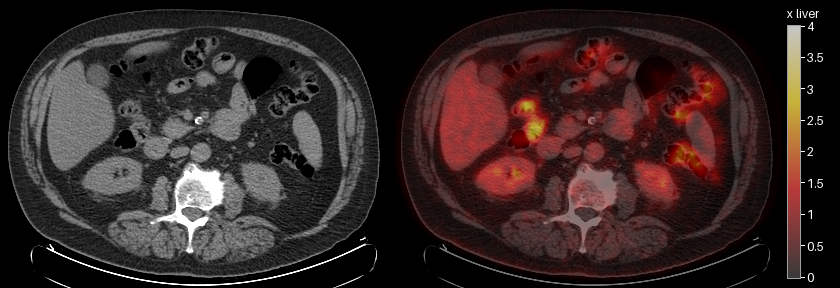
[18F]FDG PET/CT, transverse slice; left: CT; right: fused PET/CT.
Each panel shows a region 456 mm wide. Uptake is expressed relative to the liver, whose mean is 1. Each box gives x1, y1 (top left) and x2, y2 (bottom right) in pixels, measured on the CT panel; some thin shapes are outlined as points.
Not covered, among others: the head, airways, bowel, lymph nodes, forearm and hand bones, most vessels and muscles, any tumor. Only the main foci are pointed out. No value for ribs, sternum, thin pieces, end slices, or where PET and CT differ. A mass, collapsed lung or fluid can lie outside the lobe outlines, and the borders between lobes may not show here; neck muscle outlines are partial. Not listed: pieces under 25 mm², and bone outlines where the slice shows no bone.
Abdominal level.
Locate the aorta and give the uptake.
At x1=190 y1=143 x2=210 y2=161; about 0.9 x liver.
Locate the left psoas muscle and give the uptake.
At x1=225 y1=177 x2=241 y2=216; about 0.3 x liver.
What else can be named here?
Vertebra: outline 184,174 206,175 213,180 216,187 216,203 211,208 205,210 185,206 179,211 191,222 200,218 207,219 192,231 191,252 187,251 189,231 186,225 175,220 156,221 176,211 175,188; about 0.6 x liver
Gallbladder: x1=87 y1=64 x2=109 y2=87
Pancreas: x1=162 y1=117 x2=191 y2=137; about 0.7 x liver
Left kidney: x1=242 y1=162 x2=280 y2=201; about 1.3 x liver
Right kidney: x1=83 y1=156 x2=141 y2=195; about 1.3 x liver
Left paraspinal muscles: x1=195 y1=227 x2=269 y2=259; about 0.3 x liver
Right paraspinal muscles: x1=114 y1=223 x2=186 y2=256; about 0.3 x liver
Liver: x1=47 y1=61 x2=115 y2=170 and x1=128 y1=41 x2=169 y2=56; here 1.1 times the whole liver's mean
Spleen: x1=293 y1=111 x2=321 y2=166; about 0.6 x liver
Right psoas muscle: x1=152 y1=178 x2=167 y2=210; about 0.3 x liver
IVC: x1=170 y1=147 x2=188 y2=157
Increased uptake in or close to the right kidney lies at x1=121 y1=170 x2=126 y2=176; up to 2.3 x liver.
There is increased uptake outside the named organs at x1=135 y1=119 x2=150 y2=139 and x1=285 y1=148 x2=288 y2=159 (brightest of these: up to 3.1 x liver). Uptake is also increased at x1=127 y1=101 x2=141 y2=111 (up to 3.0 x liver).